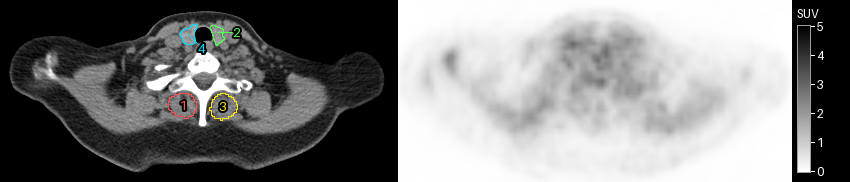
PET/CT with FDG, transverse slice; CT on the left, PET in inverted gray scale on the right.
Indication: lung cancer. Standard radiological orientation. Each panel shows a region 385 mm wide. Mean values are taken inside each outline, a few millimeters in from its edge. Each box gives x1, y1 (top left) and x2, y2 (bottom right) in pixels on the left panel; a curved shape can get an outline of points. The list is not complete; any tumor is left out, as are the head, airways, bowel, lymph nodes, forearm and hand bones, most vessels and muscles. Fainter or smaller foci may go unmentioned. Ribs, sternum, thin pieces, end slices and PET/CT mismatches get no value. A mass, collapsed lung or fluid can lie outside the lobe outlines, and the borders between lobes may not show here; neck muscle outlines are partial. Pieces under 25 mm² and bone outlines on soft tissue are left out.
Level of the thoracic inlet.
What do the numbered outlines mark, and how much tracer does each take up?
1: right deep back muscles, SUVmean 1.4
2: left thyroid lobe
3: left deep back muscles, SUVmean 1.1
4: right thyroid lobe
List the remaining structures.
Vertebrae (parts of two levels): x1=188 y1=53 x2=219 y2=72 and outline 184,77 190,77 201,91 207,91 218,77 230,79 237,82 239,92 214,90 205,102 205,124 201,126 197,94 190,89 169,90 172,82; SUVmean 2.2
Right rib: x1=148 y1=75 x2=177 y2=89
Left rib: x1=240 y1=81 x2=251 y2=89